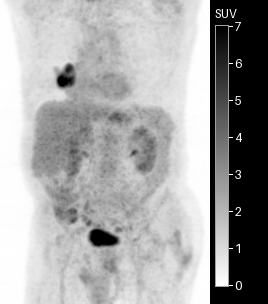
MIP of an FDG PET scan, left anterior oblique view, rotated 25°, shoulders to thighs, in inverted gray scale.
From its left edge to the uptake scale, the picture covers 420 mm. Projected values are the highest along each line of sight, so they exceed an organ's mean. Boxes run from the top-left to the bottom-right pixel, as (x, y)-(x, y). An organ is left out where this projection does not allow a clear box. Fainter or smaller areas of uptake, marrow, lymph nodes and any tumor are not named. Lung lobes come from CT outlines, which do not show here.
Liver (31, 99)-(116, 186): projected value about SUV 3.0. Spleen, (130, 104)-(175, 141), projected value about SUV 2.3. Right kidney, (59, 122)-(93, 175), peak SUV 4.6 in this picture. Left kidney, (126, 128)-(160, 177), peak SUV 5.4 in this picture. The urinary bladder is at (85, 227)-(121, 250), peak over SUV 7, where the scale ends.
Focal uptake in the right lung field, in or next to the right lower lobe, at (55, 62)-(76, 88): peak over SUV 7, where the scale ends.
Further increased uptake at (66, 207)-(77, 214), (68, 167)-(77, 175) and (69, 216)-(77, 223) (brightest of these: peak SUV 5.0 in this picture) lies outside the named organs, though on this projection it may overlap them. There is also increased uptake at (68, 147)-(79, 160) on this projection (peak SUV 5.0 in this picture).